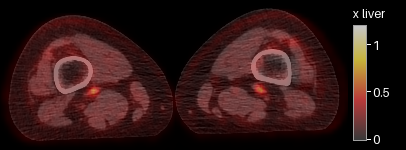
18F-FDG PET/CT, transverse slice; fused image.
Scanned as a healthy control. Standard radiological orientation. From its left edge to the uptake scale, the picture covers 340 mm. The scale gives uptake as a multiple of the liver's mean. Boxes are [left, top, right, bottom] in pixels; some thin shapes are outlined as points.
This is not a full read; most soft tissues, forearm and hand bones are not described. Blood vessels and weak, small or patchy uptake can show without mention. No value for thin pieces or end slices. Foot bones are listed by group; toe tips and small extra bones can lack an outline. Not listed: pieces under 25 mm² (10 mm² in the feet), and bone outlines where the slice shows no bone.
Thighs.
[{"structure": "left femur", "location": "[251, 49, 291, 85]", "uptake": "mean uptake 0.1 times the liver's"}, {"structure": "right femur", "location": "[54, 56, 92, 93]", "uptake": "mean uptake 0.1 times the liver's"}]